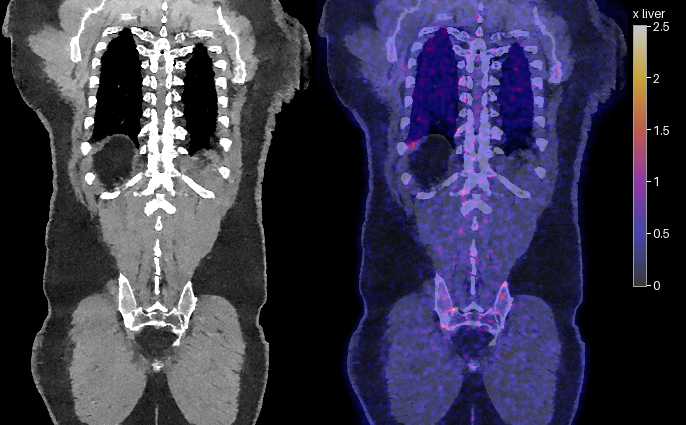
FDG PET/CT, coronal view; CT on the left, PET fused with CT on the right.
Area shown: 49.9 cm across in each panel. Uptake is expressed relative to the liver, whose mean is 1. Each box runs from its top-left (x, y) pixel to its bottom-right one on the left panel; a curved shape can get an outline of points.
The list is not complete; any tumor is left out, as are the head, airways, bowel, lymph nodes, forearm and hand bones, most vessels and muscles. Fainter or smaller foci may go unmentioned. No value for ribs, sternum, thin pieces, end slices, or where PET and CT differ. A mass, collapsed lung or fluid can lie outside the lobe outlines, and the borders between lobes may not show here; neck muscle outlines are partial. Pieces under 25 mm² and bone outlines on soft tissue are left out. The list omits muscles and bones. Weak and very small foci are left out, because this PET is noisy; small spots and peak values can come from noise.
The plane lies in the back part of the trunk.
| Structure | Location | Uptake |
|---|---|---|
| left lower lobe | (182, 42) to (217, 151) | mean uptake 0.5 times the liver's |
| right lower lobe | (93, 45) to (141, 145) | mean uptake 0.5 times the liver's |
| right upper lobe | (101, 27) to (134, 56) | mean uptake 0.7 times the liver's |